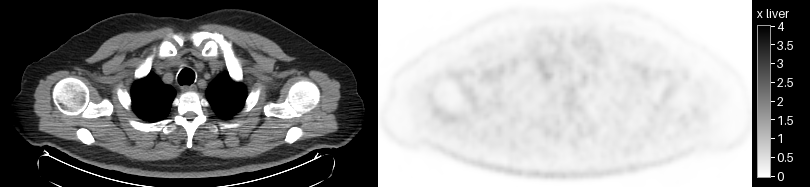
[18F]FDG PET/CT, axial slice; left: CT; right: PET, darker meaning more uptake.
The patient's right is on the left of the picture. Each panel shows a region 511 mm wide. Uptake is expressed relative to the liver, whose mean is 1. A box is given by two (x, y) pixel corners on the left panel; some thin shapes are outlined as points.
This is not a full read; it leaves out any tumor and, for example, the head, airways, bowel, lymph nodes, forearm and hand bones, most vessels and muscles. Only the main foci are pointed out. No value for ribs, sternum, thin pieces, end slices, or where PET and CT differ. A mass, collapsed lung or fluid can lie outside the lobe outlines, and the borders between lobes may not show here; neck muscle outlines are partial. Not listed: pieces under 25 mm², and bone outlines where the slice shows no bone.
Level of the thoracic inlet.
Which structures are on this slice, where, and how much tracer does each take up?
The left upper lobe is at (207, 72)-(246, 118), mean uptake 0.3 times the liver's. Right upper lobe, (131, 72)-(174, 120), mean uptake 0.3 times the liver's. Left thyroid lobe: (194, 61)-(203, 70). The left deep back muscles are at (195, 126)-(216, 147), mean uptake 0.4 times the liver's. Right deep back muscles, (163, 126)-(185, 147), mean uptake 0.5 times the liver's. Left clavicle, (202, 40)-(219, 57), mean uptake 0.5 times the liver's. Right clavicle, (157, 41)-(176, 57), mean uptake 0.4 times the liver's. Left humerus (286, 80)-(319, 115): mean uptake 0.2 times the liver's. Right humerus, (53, 77)-(89, 116), mean uptake 0.2 times the liver's. Left scapula (264, 100)-(298, 118) and (286, 127)-(303, 141): mean uptake 0.4 times the liver's. Right scapula (80, 98)-(112, 117) and (76, 128)-(93, 143): mean uptake 0.5 times the liver's. Sternum: (193, 32)-(211, 45) and (174, 36)-(182, 44). The vertebrae (parts of three levels) are at (182, 93)-(195, 96) and outline (195, 96) (200, 106) (200, 115) (205, 119) (194, 129) (189, 147) (187, 131) (175, 119) (177, 117) (191, 123) (200, 115) (191, 109) (183, 113) (180, 113) (178, 109) (182, 97) and (163, 125)-(173, 132) and (211, 126)-(216, 131), mean uptake 0.6 times the liver's. Right ribs: (135, 61)-(150, 78) and (119, 91)-(130, 109) and (130, 119)-(171, 130). Left ribs: (222, 42)-(241, 80) and (246, 89)-(259, 111) and (221, 124)-(237, 127).